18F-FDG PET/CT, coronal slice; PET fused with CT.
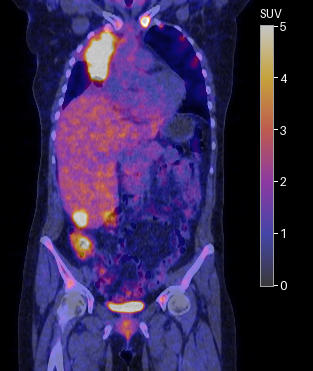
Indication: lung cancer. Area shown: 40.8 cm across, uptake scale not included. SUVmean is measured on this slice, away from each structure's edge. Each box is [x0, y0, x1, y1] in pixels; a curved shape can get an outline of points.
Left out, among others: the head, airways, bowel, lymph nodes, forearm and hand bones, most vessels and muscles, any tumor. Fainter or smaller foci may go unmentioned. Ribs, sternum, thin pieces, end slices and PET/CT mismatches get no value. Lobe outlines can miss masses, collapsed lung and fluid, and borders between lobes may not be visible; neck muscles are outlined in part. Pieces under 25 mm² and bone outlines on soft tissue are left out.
The plane lies in the middle of the trunk.
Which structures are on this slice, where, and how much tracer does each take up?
Urinary bladder [120, 302, 143, 310]: peak above SUV 5, the top of the scale. Liver, [56, 90, 162, 228], SUVmean 2.4. Left lower lobe at [178, 99, 209, 121]. Right lower lobe at [63, 96, 75, 106]. Right middle lobe, [66, 71, 101, 96], SUVmean 0.8, well below the liver. The left upper lobe is at [145, 26, 205, 104], SUVmean 0.8, well below the liver. Right upper lobe: [71, 62, 85, 74]. Pancreas [123, 141, 163, 175] and [131, 180, 140, 188]: SUVmean 1.6, below the liver. Stomach [159, 114, 194, 141]: SUVmean 0.6, well below the liver. The left thyroid lobe is at [131, 0, 141, 10], SUVmean 1.2, below the liver. Right thyroid lobe at [116, 0, 125, 10]. The myocardium is at outline 159,69 169,69 177,73 185,86 185,96 179,106 173,111 165,111 164,113 157,113 148,108 143,102 140,93 140,90 142,90 157,107 170,107 178,100 180,86 173,76 160,74 155,78 148,78 147,75 149,73, SUVmean 1.3, below the liver. Right atrium, [106, 73, 135, 110], SUVmean 1.4, below the liver. Left ventricle, [140, 75, 179, 106], SUVmean 1.1, below the liver. Right ventricle [131, 92, 156, 117]: SUVmean 1.8, below the liver. Aorta [113, 36, 142, 85]: SUVmean 1.5, below the liver. The right iliac artery is at [92, 266, 95, 271]. Left iliac or femoral vein: [160, 275, 164, 284]. Right iliac vein: [90, 272, 95, 278]. Portal and splenic vein at [124, 144, 135, 151]. The pulmonary artery is at [133, 49, 150, 68], SUVmean 1.3, below the liver. Right gluteus medius, [35, 255, 48, 301], SUVmean 0.9. The left gluteus minimus is at [194, 259, 208, 289], SUVmean 0.8. The right gluteus minimus is at [47, 249, 59, 293], SUVmean 0.9. The left iliopsoas is at outline 196,253 198,253 198,258 188,271 182,275 179,282 177,284 165,284 164,275 177,270 and [182, 302, 196, 331], SUVmean 0.8. The right iliopsoas is at [61, 257, 89, 284] and [65, 326, 67, 331], SUVmean 0.9. Left ilium and acetabulum outline 207,244 212,245 212,252 203,257 196,271 191,275 188,286 179,289 170,299 169,297 166,300 163,310 157,303 157,296 171,285 181,284 184,275 197,261 204,245: SUVmean 1.6. Left inferior pubic (ischiopubic) ramus: [139, 322, 147, 336]. The right ilium and acetabulum are at outline 42,236 47,236 50,240 51,246 55,249 57,256 71,276 90,292 93,298 91,312 88,312 88,305 84,304 80,297 66,293 66,283 63,282 56,259 48,247 40,241, SUVmean 1.5. Right inferior pubic (ischiopubic) ramus at [103, 324, 109, 338]. The left clavicle is at [139, 6, 158, 25]. Right clavicle [102, 11, 121, 29]: SUVmean 1.7. Left femur, [168, 294, 189, 314], SUVmean 0.5. Right femur [57, 294, 84, 329] and [48, 339, 62, 370]: SUVmean 0.7. Right ribs at [104, 24, 109, 31] and [87, 32, 93, 38] and [77, 45, 81, 51] and [70, 58, 73, 65] and [66, 69, 69, 78] and [62, 84, 65, 93] and [59, 97, 62, 104] and [56, 112, 58, 119] and [51, 131, 55, 138] and [51, 156, 55, 162]. The left ribs are at [155, 19, 160, 25] and [174, 26, 180, 31] and [188, 37, 192, 44] and [196, 52, 201, 59] and [202, 69, 205, 76] and [206, 86, 209, 93] and [207, 101, 210, 110] and [210, 118, 213, 125] and [212, 141, 214, 147] and [210, 167, 212, 171].
Increased uptake in or close to the urinary bladder lies at [109, 302, 142, 312]; peak above SUV 5, the top of the scale.
Increased uptake in the chest, right of the midline, next to the right middle lobe covers [84, 32, 117, 81] (peak above SUV 5, the top of the scale). Focal uptake in the left clavicle, at [141, 17, 148, 27]: peak above SUV 5, the top of the scale.
Further areas of uptake in the abdomen or pelvis: [73, 210, 86, 226] and [77, 238, 89, 248]; brightest of these: peak above SUV 5, the top of the scale.